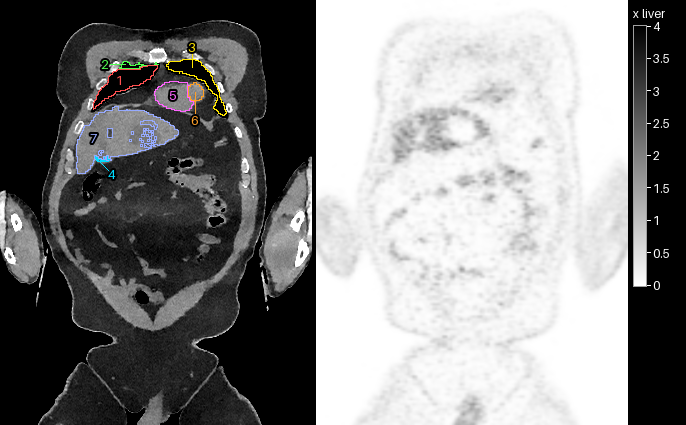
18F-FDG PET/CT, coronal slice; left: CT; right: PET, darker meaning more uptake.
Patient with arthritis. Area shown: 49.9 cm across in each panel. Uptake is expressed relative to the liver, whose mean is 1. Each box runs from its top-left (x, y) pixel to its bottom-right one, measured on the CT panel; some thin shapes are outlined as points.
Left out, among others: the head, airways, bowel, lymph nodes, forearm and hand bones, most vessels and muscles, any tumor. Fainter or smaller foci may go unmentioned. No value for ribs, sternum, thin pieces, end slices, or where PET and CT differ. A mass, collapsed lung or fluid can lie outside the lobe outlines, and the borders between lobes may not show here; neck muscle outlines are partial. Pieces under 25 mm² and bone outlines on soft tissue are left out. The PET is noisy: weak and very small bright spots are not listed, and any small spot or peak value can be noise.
The plane lies in the front part of the trunk.
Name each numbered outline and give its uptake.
1: right middle lobe, mean uptake 0.2 times the liver's
2: right upper lobe
3: left upper lobe, mean uptake 0.2 times the liver's
4: gallbladder
5: right ventricle, mean uptake 0.7 times the liver's
6: myocardium
7: liver, here 1.0 times the whole liver's mean
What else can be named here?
Sternum: (147, 47) to (165, 61)
Right ribs: (107, 61) to (117, 70) and (96, 79) to (105, 89) and (87, 99) to (93, 109) and (74, 121) to (82, 133)
Left ribs: (199, 55) to (201, 58) and (204, 64) to (213, 74) and (218, 82) to (223, 93) and (226, 104) to (231, 111) and (235, 127) to (241, 136) and (242, 157) to (248, 169)